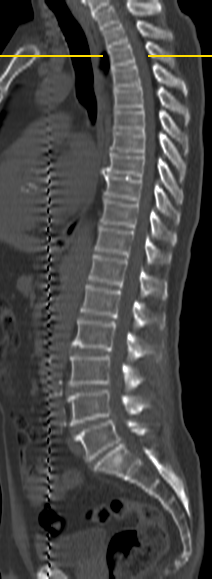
Sagittal CT along the spine; the yellow line, broken over the vertebra, marks the level of the next picture.
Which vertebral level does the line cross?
The line runs through the body of T3.
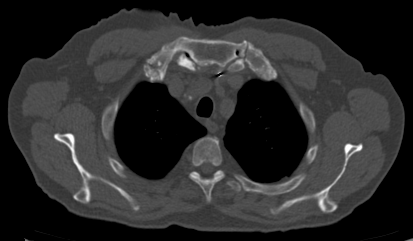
CT, axial slice, bone window.
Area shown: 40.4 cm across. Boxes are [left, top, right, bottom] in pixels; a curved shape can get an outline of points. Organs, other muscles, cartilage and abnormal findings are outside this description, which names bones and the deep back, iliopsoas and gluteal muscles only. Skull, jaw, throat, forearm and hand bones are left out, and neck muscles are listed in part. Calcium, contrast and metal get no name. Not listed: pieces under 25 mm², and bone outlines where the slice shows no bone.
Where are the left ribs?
At [253, 55, 277, 79] and [299, 103, 314, 132] and [307, 145, 317, 163] and [234, 174, 250, 190] and [252, 174, 303, 195].
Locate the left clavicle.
At [227, 59, 245, 71].
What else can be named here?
Right clavicle: [176, 55, 195, 70]
Left deep back muscles: [213, 184, 243, 203]
Right scapula: outline 67,132 74,136 80,163 92,174 126,192 137,205 136,209 117,190 100,180 90,182 89,201 74,198 82,179 69,149 54,138 56,133
Sternum: [180, 37, 243, 67]
Part of T4: [228, 180, 240, 190] and [215, 171, 223, 175]
T3 vertebra: [193, 137, 221, 166] and outline 190,173 198,174 202,179 211,179 219,174 223,174 223,176 215,182 211,190 211,198 207,199 204,190 194,179 190,178
Left scapula: outline 347,143 361,144 362,148 350,156 343,173 329,191 329,197 336,204 333,210 321,210 311,198 276,211 286,200 315,193 331,183 342,169
Right ribs: [144, 47, 169, 79] and [102, 102, 117, 138] and [110, 159, 124, 176]
Right deep back muscles: [170, 182, 203, 203]